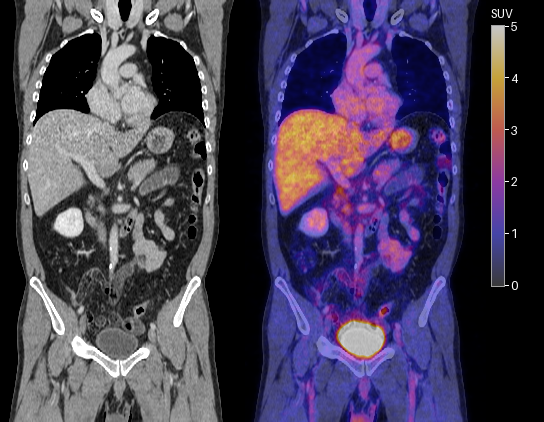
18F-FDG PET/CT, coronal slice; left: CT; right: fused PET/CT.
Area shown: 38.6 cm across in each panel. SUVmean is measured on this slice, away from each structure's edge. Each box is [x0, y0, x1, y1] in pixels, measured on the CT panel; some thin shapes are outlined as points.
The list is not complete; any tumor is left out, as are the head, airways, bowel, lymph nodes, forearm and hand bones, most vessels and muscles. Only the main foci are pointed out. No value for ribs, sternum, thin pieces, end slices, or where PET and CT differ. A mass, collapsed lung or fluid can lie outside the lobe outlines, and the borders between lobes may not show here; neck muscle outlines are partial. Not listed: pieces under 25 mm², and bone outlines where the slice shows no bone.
The plane lies in the middle of the trunk.
Outlined structures:
Bladder: [96, 328, 137, 357]; peak above the display maximum of SUV 5
Right kidney: [53, 208, 83, 235]
Liver: [27, 109, 146, 215]; mean SUV 3.2
Lower lobe of the left lung: outline 187,101 200,103 203,123 196,115 184,110 169,110 165,112 174,105 186,103 and [152, 113, 163, 117]
Lower lobe of the right lung: outline 52,103 72,103 73,105 87,107 88,110 87,112 81,112 74,108 54,108 42,113 34,123 37,107 51,105
Middle lobe of the right lung: [37, 81, 91, 106]; mean SUV 0.6
Upper lobe of the left lung: [146, 38, 201, 113]; mean SUV 0.6
Upper lobe of the right lung: [42, 34, 100, 85]; mean SUV 0.6
Pancreas: [128, 159, 155, 183] and [98, 206, 103, 209]; mean SUV 1.8
Stomach with its contents: [145, 128, 173, 153]; mean SUV 2.5
Left lobe of the thyroid: [126, 0, 141, 27]; mean SUV 1.2
Right lobe of the thyroid: [106, 0, 121, 27]; mean SUV 1.3
Heart muscle: [123, 94, 155, 125]; mean SUV 1.9
Left atrium: [122, 84, 142, 106]; mean SUV 2.2
Right atrium: [85, 81, 119, 121]; mean SUV 2.3
Left ventricle: [124, 96, 146, 117]; mean SUV 2.3
Aorta: [100, 45, 134, 95] and [109, 225, 117, 260]; mean SUV 2.1
Left external iliac or femoral artery: [150, 323, 155, 329]
Right iliac artery: [78, 306, 83, 314]
Right common iliac artery: [110, 264, 112, 267]
Left external iliac or femoral vein: [147, 328, 155, 342]
Right iliac vein: [79, 315, 85, 333]
IVC: [98, 229, 104, 241]
Portal or splenic vein: outline 70,156 84,156 88,159 106,190 96,187 87,177 81,165 and [131, 182, 139, 190]; mean SUV 2.4
Pulmonary artery: [119, 64, 135, 78]; mean SUV 2.1
Left gluteus medius: [192, 304, 203, 327]; mean SUV 0.8
Right gluteus medius: [23, 298, 36, 337]; mean SUV 0.9
Left gluteus minimus: [185, 296, 197, 329]; mean SUV 0.7
Right gluteus minimus: [34, 291, 48, 333]; mean SUV 0.8
Left iliopsoas muscle: [156, 285, 185, 365]; mean SUV 0.9
Right iliopsoas muscle: outline 46,289 73,309 77,317 78,333 69,340 65,337 65,324 49,299 and [48, 354, 64, 374]; mean SUV 0.9
Left iliac bone: outline 194,276 199,278 199,284 189,296 180,322 178,325 174,325 174,315 184,299 190,279; mean SUV 1.1
Left pubis: [120, 347, 147, 376]; mean SUV 1.3
Right acetabulum and pubis: outline 75,336 80,338 86,345 95,347 100,353 105,354 112,360 116,360 118,374 112,376 92,357 84,357 74,352 72,341; mean SUV 1.2
Right iliac bone: outline 33,276 38,279 52,307 55,308 62,323 62,333 57,333 52,327 51,315 43,298 31,286 30,279; mean SUV 0.9
Left clavicle: [146, 9, 158, 23]; mean SUV 0.4
Right clavicle: [91, 9, 102, 22]; mean SUV 0.6
Right ribs: [78, 30, 92, 35] and [60, 39, 67, 48] and [46, 54, 50, 61] and [39, 68, 45, 74] and [35, 81, 40, 87] and [33, 92, 37, 100] and [30, 111, 34, 121] and [26, 135, 30, 143] and [23, 161, 26, 170] and [24, 193, 29, 203]
Left ribs: [154, 32, 166, 37] and [180, 41, 186, 50] and [193, 56, 198, 65] and [198, 71, 203, 80] and [202, 86, 205, 93] and [202, 101, 206, 110] and [204, 118, 208, 127] and [206, 143, 210, 151] and [207, 167, 210, 173] and [206, 195, 209, 202]